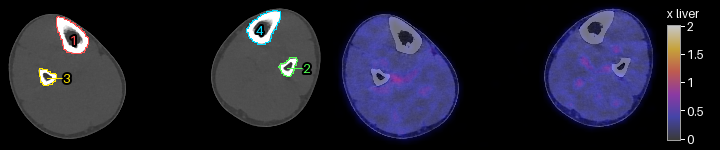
PET/CT with FDG, axial slice (bone window); left: CT; right: fused PET/CT.
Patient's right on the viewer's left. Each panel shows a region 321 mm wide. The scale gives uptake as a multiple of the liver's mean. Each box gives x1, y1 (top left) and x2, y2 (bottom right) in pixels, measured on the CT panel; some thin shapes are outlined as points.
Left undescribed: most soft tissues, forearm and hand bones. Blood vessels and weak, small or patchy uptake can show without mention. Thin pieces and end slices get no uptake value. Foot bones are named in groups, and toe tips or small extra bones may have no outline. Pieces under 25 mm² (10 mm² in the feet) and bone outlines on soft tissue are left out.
The slice passes through the lower legs.
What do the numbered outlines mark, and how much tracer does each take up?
1: right tibia, mean uptake 0.1 times the liver's
2: left fibula, mean uptake 0.1 times the liver's
3: right fibula
4: left tibia, mean uptake 0.1 times the liver's